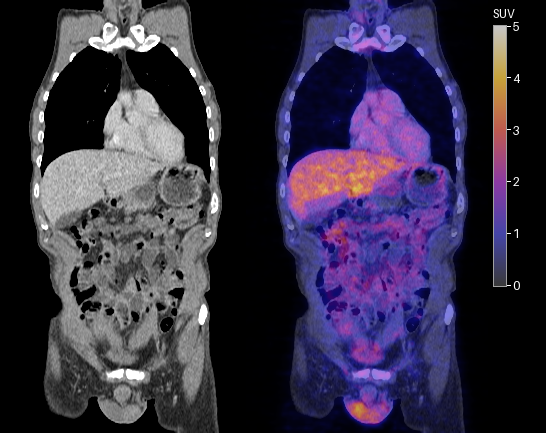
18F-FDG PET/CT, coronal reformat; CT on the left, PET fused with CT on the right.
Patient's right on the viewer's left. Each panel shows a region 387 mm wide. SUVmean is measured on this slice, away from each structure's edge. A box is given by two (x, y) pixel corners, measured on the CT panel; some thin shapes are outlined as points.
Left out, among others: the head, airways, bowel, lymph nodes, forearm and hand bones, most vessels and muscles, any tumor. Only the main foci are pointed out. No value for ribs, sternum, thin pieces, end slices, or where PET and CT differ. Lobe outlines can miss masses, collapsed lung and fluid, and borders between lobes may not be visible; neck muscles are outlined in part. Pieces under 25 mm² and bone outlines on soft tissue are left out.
The plane lies in the front part of the trunk.
[{"structure": "urinary bladder", "location": "(108, 351)-(133, 363)", "uptake": "peak SUV 2.2 in this picture"}, {"structure": "gallbladder", "location": "(55, 210)-(80, 228)", "uptake": "SUVmean about 1.2"}, {"structure": "liver", "location": "(40, 150)-(163, 224)", "uptake": "SUVmean about 2.6"}, {"structure": "left lower lobe", "location": "(188, 141)-(209, 177)", "uptake": "SUVmean about 0.3"}, {"structure": "right lower lobe", "location": "(41, 131)-(101, 173)", "uptake": "SUVmean about 0.3"}, {"structure": "right middle lobe", "location": "(45, 99)-(108, 141)", "uptake": "SUVmean about 0.4"}, {"structure": "left upper lobe", "location": "(126, 45)-(207, 155)", "uptake": "SUVmean about 0.4"}, {"structure": "right upper lobe", "location": "(48, 47)-(120, 106)", "uptake": "SUVmean about 0.4"}, {"structure": "pancreas", "location": "(120, 201)-(148, 211)"}, {"structure": "myocardium", "location": "(139, 116)-(185, 162)", "uptake": "SUVmean about 1.5"}, {"structure": "right atrium", "location": "(101, 103)-(126, 147)", "uptake": "SUVmean about 1.6"}, {"structure": "left ventricle", "location": "(153, 124)-(180, 158)", "uptake": "SUVmean about 1.8"}, {"structure": "right ventricle", "location": "(119, 124)-(154, 156)", "uptake": "SUVmean about 1.9"}, {"structure": "aorta", "location": "(118, 94)-(138, 121)"}, {"structure": "portal and splenic vein", "location": "(103, 176)-(108, 183)"}, {"structure": "main pulmonary artery", "location": "(134, 88)-(157, 115)", "uptake": "SUVmean about 1.7"}, {"structure": "left iliopsoas", "location": "(178, 319)-(196, 361)", "uptake": "SUVmean about 0.5"}, {"structure": "left pubic bone near the pubic tubercle", "location": "(126, 369)-(142, 380)"}, {"structure": "left ilium", "location": "(199, 306)-(206, 323)"}, {"structure": "right pubic bone near the pubic tubercle", "location": "(106, 369)-(122, 378)"}, {"structure": "left clavicle", "location": "(130, 24)-(143, 42)", "uptake": "SUVmean about 1.4"}, {"structure": "right clavicle", "location": "(103, 22)-(116, 42)", "uptake": "SUVmean about 1.3"}, {"structure": "sternum", "location": "(108, 37)-(134, 50) and (138, 47)-(140, 50)"}, {"structure": "right ribs", "location": "(90, 37)-(97, 46) and (70, 52)-(75, 61) and (52, 73)-(58, 80) and (43, 92)-(48, 100) and (40, 112)-(42, 123) and (38, 131)-(42, 141) and (37, 156)-(41, 166) and (34, 184)-(38, 196)"}, {"structure": "left ribs", "location": "(147, 36)-(158, 46) and (170, 49)-(176, 55) and (189, 67)-(194, 76) and (199, 86)-(204, 95) and (207, 107)-(209, 117) and (208, 127)-(212, 140) and (210, 157)-(213, 170) and (211, 193)-(217, 205)"}]